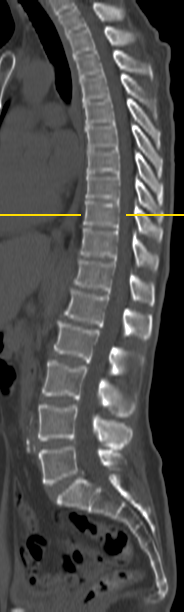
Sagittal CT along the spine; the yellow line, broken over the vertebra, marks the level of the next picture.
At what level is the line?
The line crosses the T10 vertebral body.
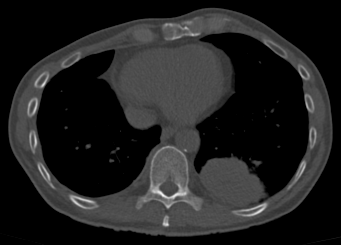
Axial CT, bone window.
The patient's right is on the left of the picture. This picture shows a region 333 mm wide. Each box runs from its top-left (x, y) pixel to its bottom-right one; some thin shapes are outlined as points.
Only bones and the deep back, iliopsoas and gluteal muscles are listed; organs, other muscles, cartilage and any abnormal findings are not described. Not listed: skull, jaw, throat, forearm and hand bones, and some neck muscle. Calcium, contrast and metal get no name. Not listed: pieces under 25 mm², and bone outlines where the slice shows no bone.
[{"structure": "part of T9", "location": "(162, 216) to (168, 225)"}, {"structure": "T10 vertebra", "location": "(138, 146) to (201, 208)"}, {"structure": "left 5th rib", "location": "(263, 39) to (286, 58)"}, {"structure": "left 6th rib", "location": "(298, 65) to (309, 79)"}, {"structure": "left 7th rib", "location": "(304, 94) to (314, 111)"}, {"structure": "left 8th rib", "location": "(310, 126) to (315, 147)"}, {"structure": "left 9th rib", "location": "(289, 160) to (305, 188)"}, {"structure": "left 10th rib", "location": "(233, 202) to (268, 216)"}, {"structure": "right 5th rib", "location": "(62, 52) to (80, 67)"}, {"structure": "right 6th rib", "location": "(35, 71) to (48, 87)"}, {"structure": "right 7th rib", "location": "(27, 97) to (37, 116)"}, {"structure": "right 8th rib", "location": "(29, 129) to (35, 153)"}, {"structure": "right 9th rib", "location": "(38, 162) to (54, 188)"}, {"structure": "right 10th rib", "location": "(69, 194) to (97, 208)"}, {"structure": "sternum", "location": "(165, 22) to (190, 39)"}, {"structure": "left deep back muscles", "location": "(172, 205) to (225, 225)"}, {"structure": "right deep back muscles", "location": "(110, 200) to (161, 222)"}]